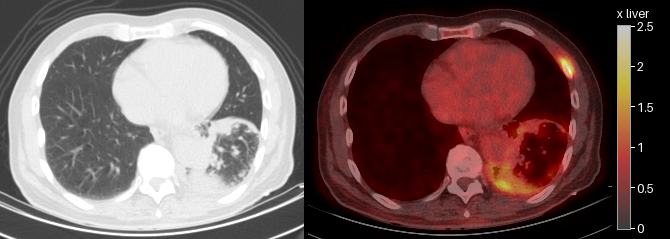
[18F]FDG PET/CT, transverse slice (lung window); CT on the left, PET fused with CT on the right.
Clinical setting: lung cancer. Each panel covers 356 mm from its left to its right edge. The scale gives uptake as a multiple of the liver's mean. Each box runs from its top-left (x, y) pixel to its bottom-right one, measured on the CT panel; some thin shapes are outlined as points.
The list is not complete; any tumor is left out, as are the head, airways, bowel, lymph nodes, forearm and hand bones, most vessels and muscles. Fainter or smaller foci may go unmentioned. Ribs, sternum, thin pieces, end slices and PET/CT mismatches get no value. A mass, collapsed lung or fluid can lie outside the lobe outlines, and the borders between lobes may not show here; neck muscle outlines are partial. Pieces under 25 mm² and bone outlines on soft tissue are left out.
Thoracic level.
[{"structure": "lower lobe of the right lung", "location": "(39, 80) to (152, 199)", "uptake": "about 0.3 x liver"}, {"structure": "middle lobe of the right lung", "location": "(42, 35) to (143, 92)", "uptake": "about 0.2 x liver"}, {"structure": "upper lobe of the left lung", "location": "outline (194, 30) (210, 31) (222, 36) (242, 54) (259, 83) (261, 115) (241, 111) (226, 114) (217, 111) (228, 92) (228, 65) (213, 46) (188, 33)", "uptake": "about 0.2 x liver"}, {"structure": "heart muscle", "location": "outline (198, 46) (207, 46) (218, 53) (226, 69) (227, 82) (218, 106) (205, 117) (189, 120) (187, 117) (209, 104) (219, 86) (217, 66) (208, 54) (197, 52) (184, 63) (164, 100) (159, 92) (175, 61) (184, 52)", "uptake": "about 0.6 x liver"}, {"structure": "left atrium", "location": "(164, 105) to (183, 121)"}, {"structure": "right atrium", "location": "(114, 72) to (159, 122)", "uptake": "about 0.8 x liver"}, {"structure": "left ventricle", "location": "(165, 53) to (218, 116)", "uptake": "about 0.7 x liver"}, {"structure": "right ventricle", "location": "(131, 41) to (191, 93)", "uptake": "about 0.7 x liver"}, {"structure": "aorta", "location": "(173, 138) to (206, 165)", "uptake": "about 0.8 x liver"}, {"structure": "left paraspinal muscles", "location": "(162, 197) to (204, 216)", "uptake": "about 0.3 x liver"}, {"structure": "right paraspinal muscles", "location": "(113, 197) to (153, 216)", "uptake": "about 0.3 x liver"}, {"structure": "sternum", "location": "(130, 25) to (166, 38)"}, {"structure": "vertebrae (parts of two levels)", "location": "outline (151, 145) (163, 148) (168, 155) (157, 155) (152, 163) (144, 166) (145, 172) (150, 174) (147, 180) (150, 189) (141, 190) (145, 177) (138, 164) (142, 151) and (161, 165) to (171, 176) and (161, 181) to (171, 188) and (143, 187) to (173, 201)"}, {"structure": "right ribs", "location": "(37, 64) to (47, 85) and (32, 97) to (38, 115) and (39, 129) to (44, 146) and (40, 161) to (52, 182) and (116, 177) to (141, 201) and (66, 194) to (92, 208)"}, {"structure": "left ribs", "location": "(253, 62) to (264, 78) and (263, 92) to (270, 108) and (261, 121) to (267, 138) and (254, 148) to (263, 170) and (219, 186) to (245, 203)"}]
Focal uptake in the chest, left of the midline, next to a left rib, at (252, 58) to (265, 74): peak above the display maximum of 2.5 x liver. A focus of increased uptake lies in the chest, left of the midline, at (187, 179) to (204, 190); up to 2.0 x liver.